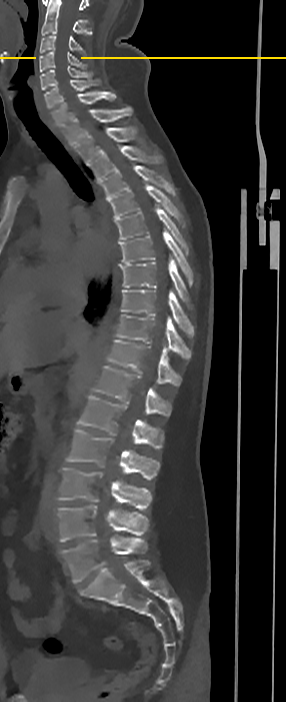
Sagittal CT along the spine; the yellow line, broken over the vertebra, marks the level of the next picture.
Level: C4.
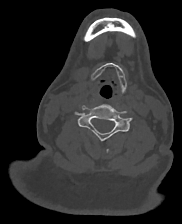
Axial CT, bone window.
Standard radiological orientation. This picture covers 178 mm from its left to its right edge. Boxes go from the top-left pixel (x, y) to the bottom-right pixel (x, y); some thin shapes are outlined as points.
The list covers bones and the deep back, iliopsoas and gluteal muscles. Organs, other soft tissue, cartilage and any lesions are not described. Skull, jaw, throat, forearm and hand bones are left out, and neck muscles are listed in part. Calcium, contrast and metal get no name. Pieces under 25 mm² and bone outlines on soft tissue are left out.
Anatomy:
C4: (74, 103) to (133, 143)